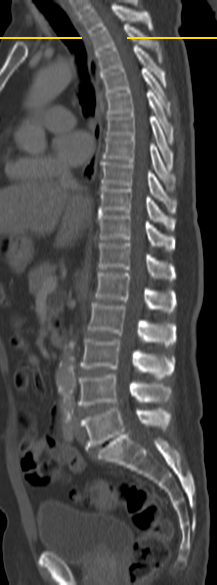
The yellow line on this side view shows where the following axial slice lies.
The slice is at T3.
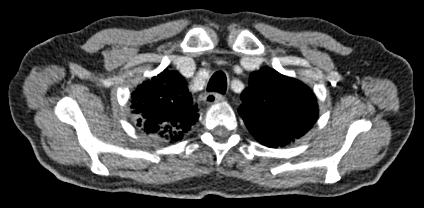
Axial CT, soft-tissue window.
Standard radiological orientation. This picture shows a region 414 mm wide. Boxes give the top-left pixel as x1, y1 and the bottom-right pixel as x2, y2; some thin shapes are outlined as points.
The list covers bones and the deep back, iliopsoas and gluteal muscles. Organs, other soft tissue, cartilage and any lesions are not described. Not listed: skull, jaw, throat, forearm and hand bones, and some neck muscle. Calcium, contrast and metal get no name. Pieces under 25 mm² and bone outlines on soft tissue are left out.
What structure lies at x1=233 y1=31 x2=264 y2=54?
Left clavicle.
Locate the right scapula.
Outline 69,96 75,100 96,138 116,147 143,152 152,160 103,152 99,157 108,173 93,171 92,159 80,144 75,128 60,120 55,112 58,103.
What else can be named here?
Part of T4: x1=240 y1=145 x2=252 y2=157 and x1=187 y1=145 x2=196 y2=153 and x1=230 y1=135 x2=238 y2=139
Right rib 1: x1=144 y1=58 x2=167 y2=78
Right rib 3: x1=122 y1=121 x2=136 y2=137
Left scapula: outline 361,119 367,120 370,127 355,136 340,158 336,166 337,180 326,182 326,172 322,167 273,172 287,162 297,164 331,156 343,145 351,124
T3: x1=207 y1=103 x2=236 y2=128 and outline 204,134 207,137 212,137 212,140 220,145 237,138 238,140 224,152 221,159 217,160 216,151 200,137
Left paraspinal muscles: x1=225 y1=149 x2=250 y2=171
Right rib 2: x1=117 y1=89 x2=129 y2=105
Left rib 2: x1=314 y1=86 x2=324 y2=99
Right paraspinal muscles: x1=184 y1=146 x2=213 y2=168
Left rib 1: x1=273 y1=60 x2=295 y2=76
Left rib 4: x1=249 y1=143 x2=306 y2=156
Right clavicle: x1=180 y1=28 x2=212 y2=51
Right rib 4: x1=159 y1=142 x2=187 y2=153
Left rib 3: x1=319 y1=112 x2=327 y2=127